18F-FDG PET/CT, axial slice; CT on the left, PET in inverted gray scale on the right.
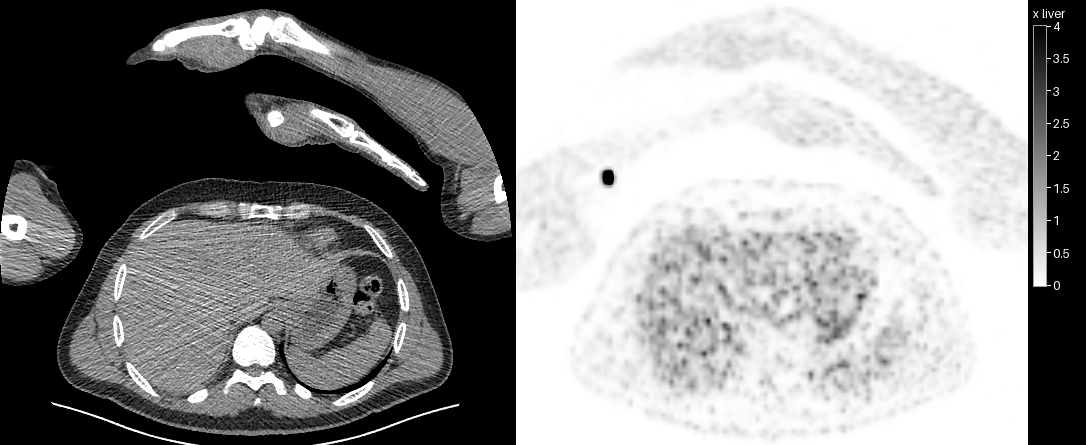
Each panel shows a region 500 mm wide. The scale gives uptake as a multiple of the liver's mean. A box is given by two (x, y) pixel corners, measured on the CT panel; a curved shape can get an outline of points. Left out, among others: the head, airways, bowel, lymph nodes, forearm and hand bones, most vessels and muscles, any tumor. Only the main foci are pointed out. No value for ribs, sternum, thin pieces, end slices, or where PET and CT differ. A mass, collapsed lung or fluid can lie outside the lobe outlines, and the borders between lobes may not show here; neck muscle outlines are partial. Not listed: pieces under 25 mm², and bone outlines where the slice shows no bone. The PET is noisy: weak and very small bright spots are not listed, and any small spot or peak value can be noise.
Level of the lung bases and upper abdomen.
The liver is at (121, 220)-(337, 392), mean uptake on this slice 1.0 times the whole liver's mean. Left lower lobe at outline (385, 359) (386, 361) (380, 371) (369, 381) (362, 384) (360, 388) (347, 392) (327, 392) (344, 389) (361, 381) and (307, 387)-(321, 392). Spleen, (288, 319)-(390, 388), mean uptake 0.8 times the liver's. Stomach (282, 266)-(355, 351): mean uptake 1.2 times the liver's; within 1 cm of its outline or inside it: peak uptake 3.4 times the liver's mean. The right ventricle is at (303, 228)-(334, 249). Aorta (261, 312)-(283, 332): mean uptake 0.9 times the liver's. Inferior vena cava: (235, 306)-(248, 314). Left deep back muscles (261, 387)-(313, 415): mean uptake 0.1 times the liver's. Right deep back muscles, (204, 385)-(251, 410), mean uptake 0.1 times the liver's. Left humerus: (494, 178)-(506, 202). Right humerus, (1, 215)-(27, 240), mean uptake 0.2 times the liver's. Sternum at (246, 205)-(279, 218). Vertebra, (234, 327)-(274, 366) and (223, 373)-(285, 393), mean uptake 0.3 times the liver's. Right ribs: (140, 217)-(165, 238) and (115, 267)-(125, 300) and (114, 317)-(123, 346) and (127, 364)-(157, 395) and (189, 390)-(208, 401). Left ribs at (368, 227)-(391, 256) and (398, 281)-(408, 310) and (394, 324)-(405, 353) and (332, 382)-(371, 404) and (295, 384)-(310, 397).
There is a focus of increased uptake beside the right arm, where the CT shows air (peak above 4 times the liver's mean, the top of the scale), at (86, 170)-(97, 184). Uptake in or beside an arm can be tracer in a vein, in tubing or on the skin.